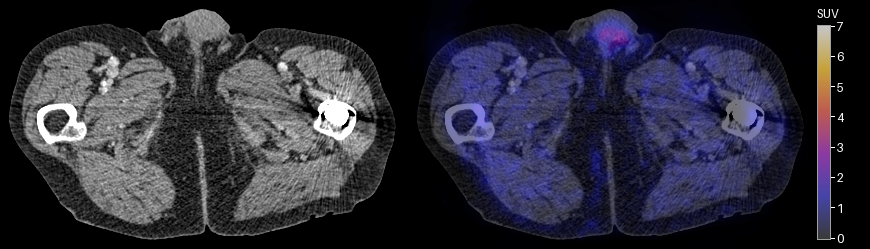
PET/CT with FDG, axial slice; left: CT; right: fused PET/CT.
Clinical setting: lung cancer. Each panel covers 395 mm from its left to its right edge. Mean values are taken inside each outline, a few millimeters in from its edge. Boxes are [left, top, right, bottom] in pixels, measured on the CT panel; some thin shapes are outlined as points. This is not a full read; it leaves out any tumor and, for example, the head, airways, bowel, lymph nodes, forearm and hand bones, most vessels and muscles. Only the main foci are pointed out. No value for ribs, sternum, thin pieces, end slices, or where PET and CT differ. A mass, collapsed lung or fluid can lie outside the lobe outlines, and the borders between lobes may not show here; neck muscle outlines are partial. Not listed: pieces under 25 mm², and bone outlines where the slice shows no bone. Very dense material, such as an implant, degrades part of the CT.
Level of the upper thighs, below the pelvic bones.
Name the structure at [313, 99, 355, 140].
Left femur, SUVmean 0.5.
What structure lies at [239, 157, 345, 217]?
Left gluteus maximus, SUVmean 0.7.
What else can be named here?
Right femur: [37, 103, 85, 143]; SUVmean 0.8
Right gluteus maximus: [69, 152, 171, 219]; SUVmean 0.7